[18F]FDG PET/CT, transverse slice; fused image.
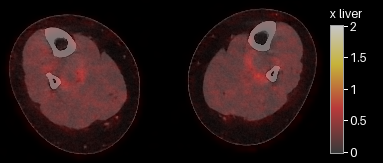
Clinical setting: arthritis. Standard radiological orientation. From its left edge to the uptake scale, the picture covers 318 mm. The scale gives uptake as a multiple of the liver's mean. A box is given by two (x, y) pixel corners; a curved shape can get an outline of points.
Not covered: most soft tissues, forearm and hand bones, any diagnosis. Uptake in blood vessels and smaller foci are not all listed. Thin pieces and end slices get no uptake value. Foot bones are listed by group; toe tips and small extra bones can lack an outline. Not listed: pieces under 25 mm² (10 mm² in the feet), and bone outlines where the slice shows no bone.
The slice passes through the lower legs.
On this slice:
Left fibula: (266, 65)-(279, 81)
Right fibula: (46, 72)-(61, 89)
Left tibia: (249, 21)-(276, 51); mean uptake 0.1 times the liver's
Right tibia: (45, 27)-(76, 57); mean uptake 0.1 times the liver's